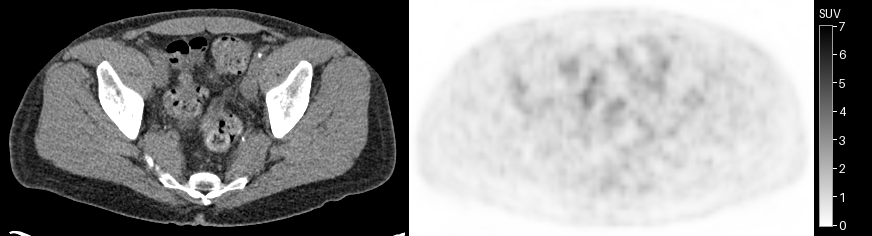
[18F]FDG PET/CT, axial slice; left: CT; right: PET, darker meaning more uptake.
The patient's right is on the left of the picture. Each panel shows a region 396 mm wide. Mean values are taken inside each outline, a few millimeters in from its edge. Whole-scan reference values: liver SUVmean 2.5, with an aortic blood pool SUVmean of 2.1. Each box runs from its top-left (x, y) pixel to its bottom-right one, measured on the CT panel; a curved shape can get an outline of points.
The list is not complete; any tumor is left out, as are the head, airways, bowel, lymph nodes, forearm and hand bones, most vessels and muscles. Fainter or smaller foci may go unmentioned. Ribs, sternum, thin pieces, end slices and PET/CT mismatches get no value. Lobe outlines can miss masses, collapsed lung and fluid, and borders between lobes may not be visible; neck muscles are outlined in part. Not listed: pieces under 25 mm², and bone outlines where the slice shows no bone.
Pelvis.
Left external iliac artery at (250, 52) to (263, 71). Right external iliac artery: (147, 48) to (163, 66). The left external iliac vein is at (241, 68) to (257, 98), SUVmean 2.2, similar to the liver. Right external iliac vein at (153, 65) to (168, 86). Left gluteus maximus (244, 148) to (352, 200): SUVmean 0.6. The right gluteus maximus is at outline (42, 142) (58, 147) (88, 148) (131, 162) (157, 179) (165, 195) (153, 198) (128, 184) (65, 168) (45, 154), SUVmean 0.7. The left gluteus medius is at (286, 67) to (366, 154), SUVmean 0.8. The right gluteus medius is at (41, 73) to (121, 149), SUVmean 0.7. Left gluteus minimus, (299, 65) to (337, 129), SUVmean 1.0. The right gluteus minimus is at outline (72, 67) (83, 70) (95, 100) (117, 127) (118, 134) (96, 123) (79, 103) (70, 83) (69, 70), SUVmean 0.7. The left iliopsoas is at (258, 39) to (329, 87), SUVmean 0.9. The right iliopsoas is at (82, 41) to (149, 92), SUVmean 0.9. The left ilium is at (266, 61) to (311, 137), SUVmean 1.3. The right ilium is at (96, 61) to (143, 138) and (146, 156) to (151, 164), SUVmean 1.5. The sacrum is at (159, 173) to (246, 204), SUVmean 1.5.